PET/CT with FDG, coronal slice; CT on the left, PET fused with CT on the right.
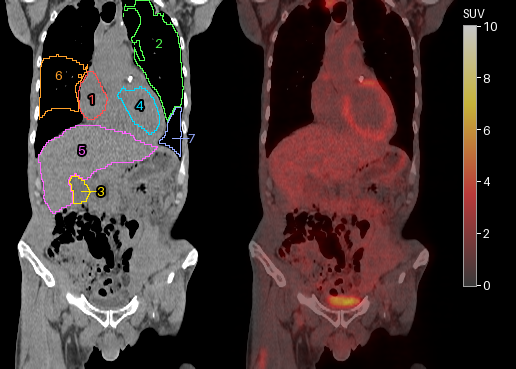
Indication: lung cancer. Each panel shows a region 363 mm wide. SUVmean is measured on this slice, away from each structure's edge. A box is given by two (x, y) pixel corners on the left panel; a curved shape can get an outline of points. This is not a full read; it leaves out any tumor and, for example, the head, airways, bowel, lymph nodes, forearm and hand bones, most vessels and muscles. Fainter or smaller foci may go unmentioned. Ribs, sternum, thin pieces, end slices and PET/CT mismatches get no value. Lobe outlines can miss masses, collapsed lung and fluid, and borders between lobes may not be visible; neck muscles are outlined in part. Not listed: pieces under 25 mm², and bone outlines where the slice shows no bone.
The plane lies in the middle of the trunk.
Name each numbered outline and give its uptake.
1: right atrium, mean SUV 1.6
2: upper lobe of the left lung, mean SUV 0.3
3: gallbladder, mean SUV 1.9
4: left ventricle, mean SUV 1.6
5: liver, mean SUV 2.2
6: middle lobe of the right lung, mean SUV 0.3
7: lower lobe of the left lung, mean SUV 0.4
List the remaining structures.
Bladder: (93, 298)-(127, 308); SUV up to 6.7 here
Lower lobe of the right lung: (35, 109)-(80, 153); mean SUV 0.3
Upper lobe of the right lung: (42, 0)-(97, 63); mean SUV 0.4
Stomach with its contents: (124, 146)-(176, 184); mean SUV 1.7
Heart muscle: outline (131, 81) (147, 82) (157, 94) (164, 112) (164, 123) (161, 126) (160, 114) (154, 97) (141, 85) (133, 89) (126, 89) (124, 87) (125, 84) and (115, 96)-(133, 124); mean SUV 2.6
Right ventricle: (94, 94)-(127, 130); mean SUV 2.0
Aorta: (93, 26)-(126, 89); mean SUV 1.5
Left femoral artery: (153, 307)-(158, 317)
Left external iliac or femoral artery: (146, 281)-(149, 287)
Right external iliac artery: (74, 281)-(77, 286)
Left external iliac or femoral vein: (144, 287)-(152, 312)
Right external iliac or femoral vein: (73, 285)-(79, 293)
Pulmonary artery: (113, 47)-(130, 74); mean SUV 1.5
Right gluteus minimus: (26, 262)-(35, 282)
Left iliopsoas muscle: (150, 262)-(180, 310); mean SUV 0.9
Right iliopsoas muscle: (42, 258)-(72, 319); mean SUV 0.9
Left pubis: (110, 296)-(138, 327); mean SUV 1.3
Left iliac bone: (182, 249)-(196, 267); mean SUV 0.9
Left pelvic bone: (167, 272)-(173, 282)
Right pubis: outline (68, 292) (75, 298) (79, 298) (82, 294) (90, 305) (101, 311) (106, 311) (107, 325) (104, 327) (95, 317) (85, 314) (78, 306) (69, 302) (66, 297); mean SUV 1.3
Right iliac bone: outline (20, 240) (28, 245) (43, 267) (51, 273) (53, 286) (48, 286) (35, 271) (30, 260) (25, 256) (21, 256) (18, 248); mean SUV 1.0
Left humerus: (190, 0)-(206, 3)
Right humerus: (24, 0)-(34, 1)
Right ribs: (50, 11)-(55, 20) and (41, 32)-(45, 40) and (37, 56)-(40, 66) and (36, 81)-(39, 91) and (35, 107)-(37, 119) and (30, 131)-(34, 141)
Left ribs: (154, 0)-(161, 5) and (171, 19)-(177, 25) and (179, 37)-(183, 48) and (182, 67)-(185, 76) and (183, 94)-(186, 106) and (181, 122)-(185, 132) and (179, 161)-(183, 173)
A focus of increased uptake lies in the right lung field, in or next to the upper lobe of the right lung, at (93, 0)-(103, 6); SUV up to 4.2 here.